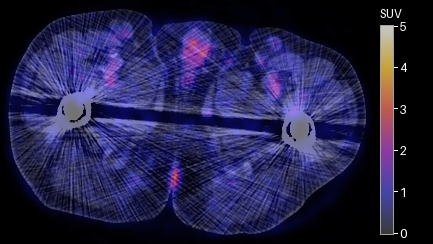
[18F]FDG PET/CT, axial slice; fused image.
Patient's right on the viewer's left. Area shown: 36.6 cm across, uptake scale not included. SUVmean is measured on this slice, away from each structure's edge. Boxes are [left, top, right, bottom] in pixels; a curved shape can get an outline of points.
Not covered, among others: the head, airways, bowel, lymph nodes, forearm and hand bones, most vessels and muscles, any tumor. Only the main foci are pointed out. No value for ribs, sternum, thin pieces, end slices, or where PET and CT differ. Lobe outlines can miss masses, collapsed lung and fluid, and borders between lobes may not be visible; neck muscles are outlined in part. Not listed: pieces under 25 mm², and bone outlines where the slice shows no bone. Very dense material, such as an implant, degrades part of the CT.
Level of the upper thighs, below the pelvic bones.
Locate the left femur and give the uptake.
At [282, 108, 315, 152]; SUVmean 0.4.
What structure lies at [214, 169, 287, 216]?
Left gluteus maximus, SUVmean 0.7.
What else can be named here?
Right gluteus maximus: [59, 149, 119, 201]; SUVmean 0.5
Right femur: [54, 90, 91, 130]; SUVmean 0.3